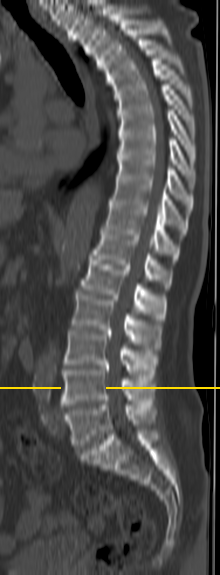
Sagittal CT along the spine; the yellow line, broken over the vertebra, marks the level of the next picture.
The line runs through the body of L4.
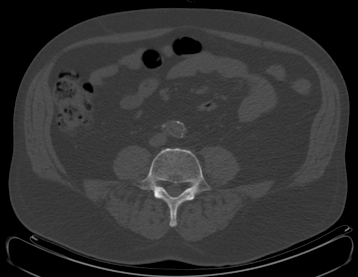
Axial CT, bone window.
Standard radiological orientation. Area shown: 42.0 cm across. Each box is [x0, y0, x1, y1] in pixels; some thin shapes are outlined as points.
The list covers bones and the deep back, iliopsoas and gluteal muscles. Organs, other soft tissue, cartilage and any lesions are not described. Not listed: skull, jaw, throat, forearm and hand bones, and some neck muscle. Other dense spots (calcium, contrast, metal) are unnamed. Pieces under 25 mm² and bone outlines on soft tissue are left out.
L4 vertebra: outline 165,149 189,151 198,161 203,180 217,189 202,190 193,198 183,201 176,209 176,224 173,226 169,223 169,206 162,198 156,197 152,189 143,189 127,182 143,180 148,175 154,158. Left deep back muscles at [180, 195, 239, 238]. Right deep back muscles: [108, 191, 167, 236]. Left psoas at [203, 147, 235, 182]. Right psoas: [116, 146, 148, 177].